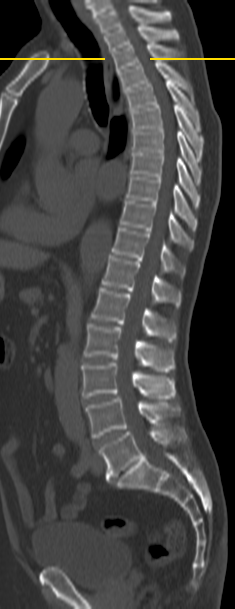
The yellow line on this side view shows where the following axial slice lies.
The line runs through the body of T3.
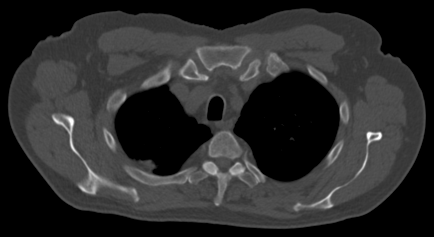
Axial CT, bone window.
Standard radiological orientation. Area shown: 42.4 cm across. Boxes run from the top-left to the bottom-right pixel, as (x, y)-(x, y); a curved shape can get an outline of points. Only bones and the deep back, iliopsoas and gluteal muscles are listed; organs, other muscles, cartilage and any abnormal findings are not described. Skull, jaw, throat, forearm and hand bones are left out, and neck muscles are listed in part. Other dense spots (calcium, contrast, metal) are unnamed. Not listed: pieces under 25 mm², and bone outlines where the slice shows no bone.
| Structure | Location |
|---|---|
| T3 vertebra | (209, 131)-(240, 158) and outline (203, 165) (207, 168) (217, 169) (224, 174) (230, 172) (237, 174) (232, 174) (226, 183) (218, 205) (215, 204) (218, 194) (218, 179) (214, 174) (204, 170) |
| part of T4 | (229, 162)-(257, 187) and (189, 171)-(206, 182) and (204, 162)-(217, 168) |
| left 1st rib | (267, 55)-(287, 76) |
| left 2nd rib | (308, 66)-(326, 84) |
| left 3rd rib | (340, 102)-(348, 122) |
| left 4th rib | (243, 152)-(264, 181) and (326, 142)-(342, 164) |
| right 1st rib | (142, 65)-(169, 88) |
| right 2nd rib | (108, 91)-(125, 111) |
| right 3rd rib | (104, 129)-(116, 149) |
| right 4th rib | (124, 166)-(196, 185) |
| sternum | (194, 45)-(253, 69) |
| left clavicle | (239, 59)-(260, 80) |
| right clavicle | (177, 58)-(207, 80) |
| left scapula | outline (368, 131) (379, 131) (382, 135) (369, 145) (365, 165) (357, 179) (332, 194) (330, 207) (294, 208) (297, 202) (311, 204) (323, 198) (358, 171) (365, 157) |
| right scapula | outline (55, 113) (73, 118) (73, 145) (87, 164) (95, 172) (105, 170) (129, 180) (129, 186) (137, 192) (136, 200) (115, 188) (103, 186) (91, 194) (79, 187) (78, 183) (86, 176) (86, 168) (71, 149) (66, 130) (52, 119) |
| left deep back muscles | (227, 182)-(258, 202) |
| right deep back muscles | (184, 179)-(215, 201) |